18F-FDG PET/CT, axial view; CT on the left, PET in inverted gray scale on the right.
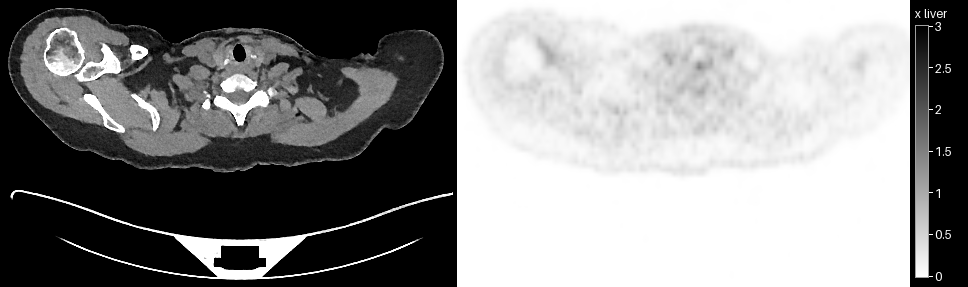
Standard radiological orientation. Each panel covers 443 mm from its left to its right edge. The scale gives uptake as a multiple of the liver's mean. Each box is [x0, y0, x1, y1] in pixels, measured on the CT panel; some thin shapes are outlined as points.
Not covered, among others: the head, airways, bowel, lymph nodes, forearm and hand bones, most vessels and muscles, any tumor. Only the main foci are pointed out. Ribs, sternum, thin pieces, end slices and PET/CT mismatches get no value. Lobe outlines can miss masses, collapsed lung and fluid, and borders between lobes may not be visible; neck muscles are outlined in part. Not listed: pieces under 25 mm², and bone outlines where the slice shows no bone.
Lower neck and top of the chest.
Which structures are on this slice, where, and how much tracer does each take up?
Left thyroid lobe: [256, 50, 264, 66]. The right thyroid lobe is at [214, 53, 224, 67]. Left deep back muscles, [247, 108, 277, 133], mean uptake 0.4 times the liver's. The right deep back muscles are at [202, 111, 232, 133], mean uptake 0.3 times the liver's. Right clavicle at [133, 45, 149, 57]. Right humerus, [44, 27, 86, 77], mean uptake 0.2 times the liver's. Right scapula [74, 39, 119, 83] and outline 88,93 98,96 110,117 124,127 126,133 108,129 104,116 85,100 84,96 and outline 122,91 132,96 139,105 147,108 155,118 155,129 152,132 150,119 146,115 134,111: mean uptake 0.4 times the liver's. The vertebrae (parts of two levels) are at [221, 74, 257, 92] and outline 267,88 275,89 274,95 267,96 266,104 250,108 241,125 227,108 215,104 218,96 235,105 244,105 258,91 267,96 and [202, 100, 209, 108], mean uptake 0.6 times the liver's.